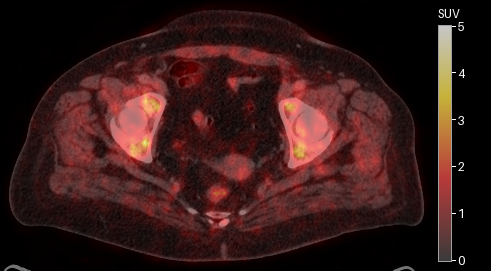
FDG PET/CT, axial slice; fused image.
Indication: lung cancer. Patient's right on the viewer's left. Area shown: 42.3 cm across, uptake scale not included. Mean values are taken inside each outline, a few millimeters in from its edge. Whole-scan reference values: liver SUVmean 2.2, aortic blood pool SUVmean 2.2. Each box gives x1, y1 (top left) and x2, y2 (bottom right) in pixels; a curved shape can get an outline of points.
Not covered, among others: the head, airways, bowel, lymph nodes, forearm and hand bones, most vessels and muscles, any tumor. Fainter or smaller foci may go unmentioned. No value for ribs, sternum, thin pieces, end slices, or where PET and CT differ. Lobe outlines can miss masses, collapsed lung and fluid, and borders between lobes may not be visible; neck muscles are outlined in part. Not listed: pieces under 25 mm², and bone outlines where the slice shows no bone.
Pelvis.
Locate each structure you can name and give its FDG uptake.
[{"structure": "left external iliac or femoral artery", "location": "x1=294 y1=80 x2=306 y2=90"}, {"structure": "right external iliac or femoral artery", "location": "x1=139 y1=74 x2=149 y2=82"}, {"structure": "left external iliac or femoral vein", "location": "x1=279 y1=83 x2=293 y2=98"}, {"structure": "right external iliac or femoral vein", "location": "x1=150 y1=77 x2=166 y2=93"}, {"structure": "left gluteus maximus", "location": "x1=244 y1=180 x2=386 y2=227", "uptake": "SUVmean about 0.7"}, {"structure": "right gluteus maximus", "location": "x1=54 y1=168 x2=192 y2=227", "uptake": "SUVmean about 0.7"}, {"structure": "left gluteus medius", "location": "x1=334 y1=122 x2=383 y2=184", "uptake": "SUVmean about 1.0"}, {"structure": "right gluteus medius", "location": "x1=56 y1=117 x2=99 y2=167", "uptake": "SUVmean about 0.9"}, {"structure": "left gluteus minimus", "location": "outline 351,112 358,119 352,138 332,158 321,162 341,133", "uptake": "SUVmean about 0.9"}, {"structure": "right gluteus minimus", "location": "outline 90,114 93,114 99,124 109,132 121,151 111,150 94,135 88,121", "uptake": "SUVmean about 0.7"}, {"structure": "left iliopsoas", "location": "x1=301 y1=86 x2=341 y2=104", "uptake": "SUVmean about 1.0"}, {"structure": "right iliopsoas", "location": "x1=100 y1=79 x2=141 y2=96", "uptake": "SUVmean about 1.1"}, {"structure": "left ilium and acetabulum", "location": "x1=278 y1=98 x2=331 y2=167", "uptake": "SUVmean about 2.0"}, {"structure": "right hip bone around the acetabulum", "location": "x1=111 y1=92 x2=165 y2=163", "uptake": "SUVmean about 1.9"}, {"structure": "sacrum", "location": "x1=206 y1=211 x2=230 y2=226"}, {"structure": "left femur", "location": "x1=296 y1=111 x2=330 y2=141", "uptake": "SUVmean about 1.3"}, {"structure": "right femur", "location": "x1=119 y1=107 x2=146 y2=134", "uptake": "SUVmean about 1.0"}]